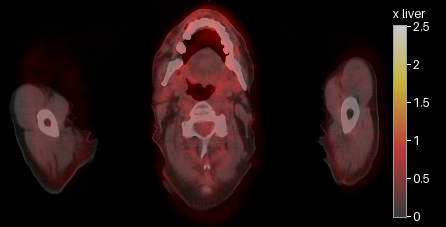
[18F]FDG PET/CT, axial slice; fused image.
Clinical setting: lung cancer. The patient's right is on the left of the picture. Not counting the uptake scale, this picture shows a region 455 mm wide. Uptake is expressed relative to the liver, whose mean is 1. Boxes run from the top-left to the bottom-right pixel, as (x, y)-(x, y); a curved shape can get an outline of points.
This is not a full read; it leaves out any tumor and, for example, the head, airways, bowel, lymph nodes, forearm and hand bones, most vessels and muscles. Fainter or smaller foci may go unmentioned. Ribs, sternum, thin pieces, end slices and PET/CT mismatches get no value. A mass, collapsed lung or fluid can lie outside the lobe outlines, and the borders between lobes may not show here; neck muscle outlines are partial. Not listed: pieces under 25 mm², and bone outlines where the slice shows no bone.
Level of the middle cervical spine.
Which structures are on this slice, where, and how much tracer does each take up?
Left humerus (341, 97)-(358, 132): mean uptake 0.1 times the liver's. The right humerus is at (38, 109)-(58, 136), mean uptake 0.3 times the liver's. The cervical vertebrae (parts of three levels) are at (191, 102)-(210, 113) and (182, 111)-(226, 142) and (201, 142)-(207, 157), mean uptake 0.3 times the liver's.